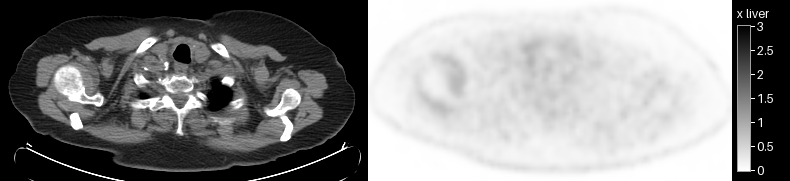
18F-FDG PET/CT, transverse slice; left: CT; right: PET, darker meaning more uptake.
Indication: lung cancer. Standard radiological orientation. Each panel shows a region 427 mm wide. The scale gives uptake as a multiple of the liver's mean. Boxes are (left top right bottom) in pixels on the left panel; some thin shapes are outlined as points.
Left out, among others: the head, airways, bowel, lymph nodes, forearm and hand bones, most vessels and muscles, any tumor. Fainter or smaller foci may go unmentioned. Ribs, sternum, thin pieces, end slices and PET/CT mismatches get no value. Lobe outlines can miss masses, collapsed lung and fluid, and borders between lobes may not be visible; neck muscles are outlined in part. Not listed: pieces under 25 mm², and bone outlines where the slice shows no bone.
Level of the thoracic inlet.
[{"structure": "left upper lobe", "location": "(208 83 230 110)"}, {"structure": "left thyroid lobe", "location": "(186 39 199 59)"}, {"structure": "right thyroid lobe", "location": "(172 38 185 50)"}, {"structure": "left deep back muscles", "location": "(185 110 206 131)", "uptake": "mean uptake 0.4 times the liver's"}, {"structure": "right deep back muscles", "location": "(153 109 175 128)", "uptake": "mean uptake 0.3 times the liver's"}, {"structure": "left clavicle", "location": "(213 44 228 57)"}, {"structure": "right clavicle", "location": "(137 38 154 53)"}, {"structure": "right humerus", "location": "(54 65 82 95)", "uptake": "mean uptake 0.2 times the liver's"}, {"structure": "left scapula", "location": "outline 287,89 295,90 300,100 294,108 284,113 293,130 289,138 283,141 281,135 285,127 279,122 282,120 277,115 268,115 266,109 276,107", "uptake": "mean uptake 0.3 times the liver's"}, {"structure": "right scapula", "location": "(65 84 102 106) and (70 112 81 128)", "uptake": "mean uptake 0.3 times the liver's"}, {"structure": "vertebrae (parts of two levels)", "location": "(166 77 193 92) and outline 165,96 177,109 183,108 190,96 201,105 191,108 184,115 180,127 181,134 177,133 179,119 175,109 171,106 155,110 151,108", "uptake": "mean uptake 0.5 times the liver's"}, {"structure": "right ribs", "location": "(134 73 148 86) and (134 94 162 107)"}, {"structure": "left ribs", "location": "(222 75 233 85) and (196 91 203 97) and (230 99 242 108)"}]